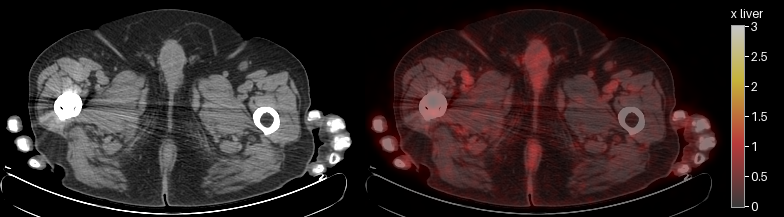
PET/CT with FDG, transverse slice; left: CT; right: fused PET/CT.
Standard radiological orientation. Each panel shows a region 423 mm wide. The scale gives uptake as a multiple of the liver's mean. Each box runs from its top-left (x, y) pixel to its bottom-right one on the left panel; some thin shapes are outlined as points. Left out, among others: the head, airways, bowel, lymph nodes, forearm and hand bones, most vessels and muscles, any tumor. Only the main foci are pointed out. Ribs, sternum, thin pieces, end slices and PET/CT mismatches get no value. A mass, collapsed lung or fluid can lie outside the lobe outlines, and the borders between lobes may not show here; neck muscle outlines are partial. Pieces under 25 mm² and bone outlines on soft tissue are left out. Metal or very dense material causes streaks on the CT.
Upper thighs.
Left gluteus maximus (207, 143) to (279, 190): mean uptake 0.2 times the liver's. Right gluteus maximus, (68, 131) to (123, 187), mean uptake 0.3 times the liver's. Left femur, (253, 106) to (279, 134), mean uptake 0.2 times the liver's. Right femur, (54, 91) to (81, 119), mean uptake 0.4 times the liver's.